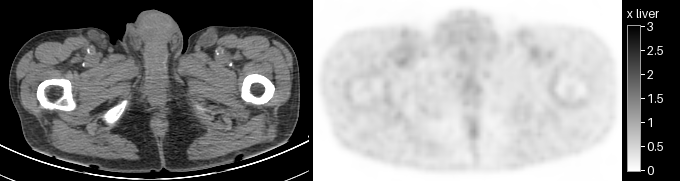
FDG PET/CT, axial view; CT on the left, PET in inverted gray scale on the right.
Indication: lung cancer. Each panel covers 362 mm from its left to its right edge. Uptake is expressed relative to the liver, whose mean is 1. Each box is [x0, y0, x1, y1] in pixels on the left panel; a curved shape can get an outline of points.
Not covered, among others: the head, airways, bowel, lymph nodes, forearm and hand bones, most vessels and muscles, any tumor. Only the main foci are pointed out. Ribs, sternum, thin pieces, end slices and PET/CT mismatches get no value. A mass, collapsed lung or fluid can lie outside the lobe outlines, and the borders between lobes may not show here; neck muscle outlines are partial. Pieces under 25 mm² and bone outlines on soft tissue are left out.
Pelvic level.
| Structure | Location | Uptake |
|---|---|---|
| left gluteus maximus | [190, 115, 273, 159] | about 0.4 x liver |
| right gluteus maximus | [47, 123, 135, 158] | about 0.4 x liver |
| right ischiopubic ramus and ischium | [104, 101, 126, 123] | - |
| left femur | [241, 74, 274, 104] | about 0.3 x liver |
| right femur | [37, 79, 75, 110] | about 0.4 x liver |